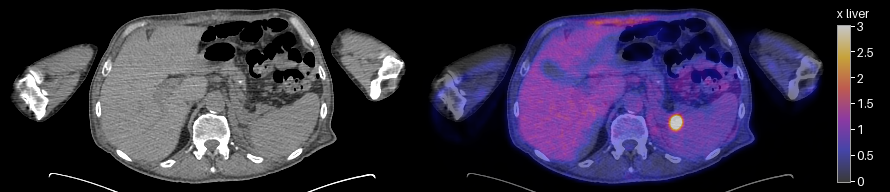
[18F]FDG PET/CT, transverse slice; left: CT; right: fused PET/CT.
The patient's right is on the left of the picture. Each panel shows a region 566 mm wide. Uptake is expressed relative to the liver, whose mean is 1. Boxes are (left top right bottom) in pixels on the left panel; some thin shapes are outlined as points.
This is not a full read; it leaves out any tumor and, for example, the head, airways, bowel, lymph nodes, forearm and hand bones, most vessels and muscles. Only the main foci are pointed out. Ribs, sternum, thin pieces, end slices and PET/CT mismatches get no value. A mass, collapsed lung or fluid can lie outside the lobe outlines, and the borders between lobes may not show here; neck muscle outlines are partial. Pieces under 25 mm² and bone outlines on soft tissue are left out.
Abdominal level.
Outlined structures:
- Liver: (101 26 207 161); here 1.0 times the whole liver's mean
- Pancreas: (225 68 243 80)
- Spleen: (248 94 318 156); mean uptake 0.8 times the liver's outside the focus
- Stomach: (202 40 236 72); mean uptake 0.3 times the liver's
- Aorta: (206 94 224 111); mean uptake 0.8 times the liver's
- Inferior vena cava: (185 94 198 103)
- Portal and splenic vein: outline 230,73 234,73 241,90 247,96 260,105 269,108 263,109 248,100 244,100 237,92 231,80 and (164 78 176 87)
- Left deep back muscles: (218 153 256 173); mean uptake 0.4 times the liver's
- Right deep back muscles: (172 156 209 174); mean uptake 0.4 times the liver's
- Left humerus: (370 56 402 98); mean uptake 0.3 times the liver's
- Right humerus: (18 74 47 118); mean uptake 0.3 times the liver's
- Vertebra: (193 114 228 159); mean uptake 0.7 times the liver's
- Right ribs: (102 61 111 75) and (96 101 100 116) and (117 150 130 160) and (161 160 174 166)
- Left ribs: (319 66 324 79) and (321 104 325 117) and (288 149 301 159) and (248 154 262 162)
Focal uptake in the spleen, at (251 115 264 130): peak over 3 x liver, where the scale ends.